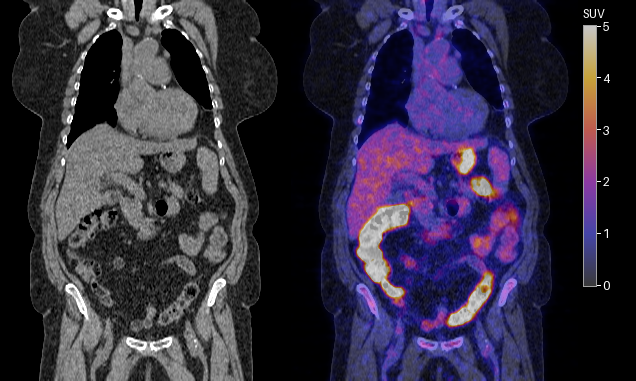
FDG PET/CT, coronal slice; left: CT; right: fused PET/CT.
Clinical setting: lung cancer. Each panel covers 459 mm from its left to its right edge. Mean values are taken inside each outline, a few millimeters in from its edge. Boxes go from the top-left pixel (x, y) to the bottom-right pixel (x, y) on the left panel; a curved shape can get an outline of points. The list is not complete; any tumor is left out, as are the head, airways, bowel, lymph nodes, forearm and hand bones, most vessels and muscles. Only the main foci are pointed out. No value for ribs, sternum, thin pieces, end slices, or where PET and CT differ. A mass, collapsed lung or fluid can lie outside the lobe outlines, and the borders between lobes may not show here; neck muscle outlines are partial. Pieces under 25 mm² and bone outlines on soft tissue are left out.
The plane lies in the middle of the trunk.
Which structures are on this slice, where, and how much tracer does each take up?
Anatomy and uptake:
Liver: outline (103, 122) (117, 133) (122, 133) (140, 141) (169, 143) (177, 139) (186, 139) (190, 141) (190, 145) (183, 149) (177, 145) (172, 145) (171, 147) (164, 147) (155, 153) (140, 153) (139, 157) (142, 160) (142, 166) (134, 174) (129, 174) (128, 172) (123, 174) (117, 170) (109, 172) (100, 180) (102, 184) (101, 190) (110, 188) (118, 191) (113, 200) (99, 205) (83, 215) (66, 237) (58, 239) (55, 206) (64, 181) (67, 150) (74, 139) (81, 133); mean SUV 2.1
Lower lobe of the right lung: (67, 114) to (106, 145); mean SUV 0.4
Middle lobe of the right lung: (73, 88) to (117, 125); mean SUV 0.3
Upper lobe of the left lung: (161, 30) to (211, 108); mean SUV 0.3
Upper lobe of the right lung: (79, 30) to (121, 93); mean SUV 0.3
Pancreas: (125, 195) to (144, 228) and (169, 180) to (182, 198); mean SUV 1.4
Spleen: (196, 146) to (218, 194); mean SUV 1.8
Stomach with its contents: (158, 146) to (185, 172); mean SUV 4.8; in or next to it: peak above the display maximum of SUV 5
Left lobe of the thyroid: (139, 0) to (153, 18); mean SUV 1.0
Right lobe of the thyroid: (126, 0) to (134, 20)
Heart muscle: outline (168, 86) (182, 88) (190, 94) (197, 105) (197, 117) (192, 129) (180, 134) (169, 134) (161, 129) (149, 108) (153, 107) (176, 130) (183, 130) (191, 125) (193, 109) (188, 98) (180, 93) (158, 95) (160, 88) (167, 88); mean SUV 0.9
Right atrium: (114, 90) to (146, 130); mean SUV 1.3
Left ventricle: (149, 92) to (192, 129); mean SUV 1.1
Right ventricle: (142, 109) to (168, 136); mean SUV 1.2
Aorta: (132, 39) to (157, 74) and (129, 77) to (152, 100); mean SUV 1.2
Left external iliac or femoral artery: outline (186, 319) (188, 319) (188, 322) (190, 323) (196, 341) (201, 345) (201, 350) (197, 350) (195, 346) (195, 342) (186, 327)
Right external iliac or femoral artery: (105, 317) to (110, 335)
Right femoral artery: (97, 349) to (100, 354)
Left external iliac or femoral vein: (183, 330) to (194, 350)
Right external iliac or femoral vein: (103, 328) to (113, 356); mean SUV 0.9
Portal or splenic vein: (107, 173) to (143, 196) and (159, 182) to (166, 187); mean SUV 1.5
Pulmonary artery: (143, 58) to (168, 83); mean SUV 1.3
Left gluteus minimus: (215, 293) to (221, 303)
Right gluteus minimus: (71, 300) to (75, 312)
Left iliopsoas muscle: (194, 289) to (212, 341); mean SUV 0.7
Right iliopsoas muscle: (82, 304) to (104, 350); mean SUV 0.7
Left iliac bone: outline (217, 278) (223, 278) (225, 282) (223, 286) (216, 291) (214, 301) (212, 305) (207, 308) (206, 312) (208, 298) (213, 283); mean SUV 1.7
Left pubis: (150, 336) to (171, 352); mean SUV 1.8
Right iliac bone: outline (67, 283) (75, 285) (85, 306) (86, 320) (83, 313) (79, 311) (79, 306) (74, 297) (65, 290); mean SUV 1.8
Right pubis: (126, 338) to (145, 350); mean SUV 1.7
Left clavicle: (151, 6) to (171, 20); mean SUV 0.8
Right clavicle: (107, 8) to (121, 20); mean SUV 0.8
Right ribs: (106, 21) to (114, 31) and (93, 36) to (97, 42) and (81, 53) to (86, 57) and (76, 66) to (81, 72) and (74, 83) to (78, 89) and (71, 98) to (75, 104) and (67, 114) to (71, 123) and (62, 135) to (66, 142) and (62, 158) to (63, 164)
Left ribs: (164, 21) to (172, 27) and (182, 32) to (188, 38) and (196, 49) to (201, 57) and (203, 66) to (206, 72) and (208, 84) to (212, 91) and (212, 101) to (216, 108) and (215, 116) to (218, 125) and (217, 141) to (221, 145) and (220, 158) to (223, 164)
There is increased uptake at (65, 205) to (117, 297), (156, 274) to (200, 326) and (180, 178) to (201, 194) (brightest of these: peak above the display maximum of SUV 5).